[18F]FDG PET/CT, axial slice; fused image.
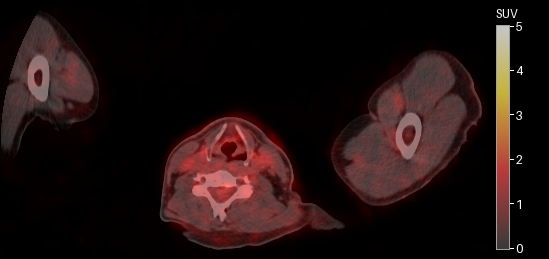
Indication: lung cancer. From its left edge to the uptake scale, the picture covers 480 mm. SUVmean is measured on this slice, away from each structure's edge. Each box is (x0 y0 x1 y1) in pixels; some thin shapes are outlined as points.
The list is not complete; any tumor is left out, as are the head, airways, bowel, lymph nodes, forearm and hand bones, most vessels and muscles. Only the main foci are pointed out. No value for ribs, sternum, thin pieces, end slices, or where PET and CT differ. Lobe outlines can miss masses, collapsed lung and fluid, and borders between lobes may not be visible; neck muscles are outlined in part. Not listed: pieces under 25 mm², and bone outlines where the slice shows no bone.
The slice passes through the middle of the neck.
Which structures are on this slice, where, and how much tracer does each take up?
Outlined structures:
Left deep back muscles (part): (231 207 243 222)
Left humerus: (396 112 420 159); SUVmean about 0.7
Right humerus: (28 55 48 101); SUVmean about 0.5
Cervical vertebra: outline 218,170 225,170 232,177 247,177 248,182 237,177 234,185 206,186 211,199 217,203 225,203 238,187 251,189 250,196 235,197 223,209 225,217 222,220 219,214 214,216 207,196 192,192 195,186 203,186 206,182 203,176 195,180 197,173 208,175; SUVmean about 1.1